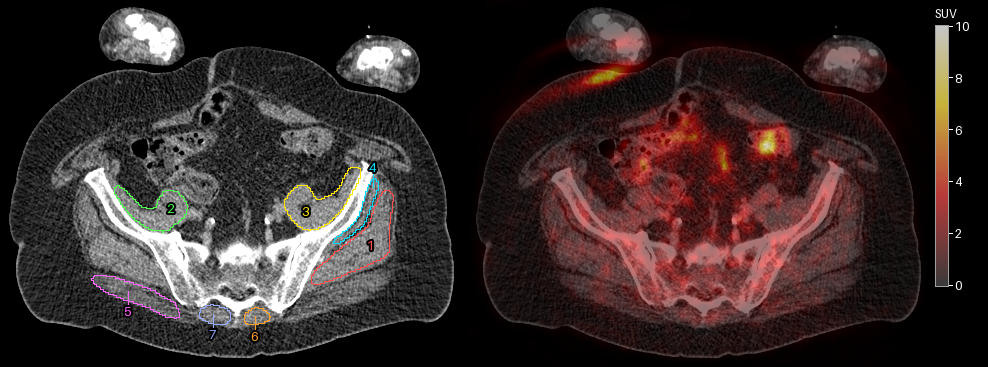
18F-FDG PET/CT, transverse slice; left: CT; right: fused PET/CT.
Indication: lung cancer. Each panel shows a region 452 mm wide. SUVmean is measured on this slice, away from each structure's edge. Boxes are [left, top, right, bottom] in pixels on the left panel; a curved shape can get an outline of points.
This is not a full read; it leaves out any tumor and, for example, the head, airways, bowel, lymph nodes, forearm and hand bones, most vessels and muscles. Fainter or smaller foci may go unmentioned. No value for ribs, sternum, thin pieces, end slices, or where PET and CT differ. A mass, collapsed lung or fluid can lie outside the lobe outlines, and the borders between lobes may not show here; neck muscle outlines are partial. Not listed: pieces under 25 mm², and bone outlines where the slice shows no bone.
Pelvic level.
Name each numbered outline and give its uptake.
1: left gluteus medius, mean SUV 1.1
2: right iliopsoas muscle, mean SUV 1.6
3: left iliopsoas muscle, mean SUV 1.4
4: left gluteus minimus, mean SUV 1.4
5: right gluteus maximus, mean SUV 0.9
6: left paraspinal muscles, mean SUV 1.4
7: right paraspinal muscles, mean SUV 1.2
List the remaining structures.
Left iliac artery: [276, 204, 284, 212]
Right iliac artery: [187, 208, 196, 217]
Left iliac vein: [273, 211, 283, 221]
Right iliac vein: [194, 211, 201, 220]
Left gluteus maximus: [293, 272, 386, 317]; mean SUV 0.9
Right gluteus medius: [77, 205, 161, 281]; mean SUV 1.2
Right gluteus minimus: outline 90,191 99,199 109,217 141,244 114,234 102,223 91,200
Left iliac bone: outline 367,164 375,168 375,172 364,191 355,220 327,242 298,297 277,312 297,247 297,236 324,227 344,209; mean SUV 2.5
Right iliac bone: outline 97,168 102,168 119,204 134,221 157,233 173,233 178,239 176,247 183,256 193,292 186,304 174,297 153,250 110,217 96,191 85,180 88,173; mean SUV 2.2
Sacrum: [177, 239, 296, 317]; mean SUV 2.0
There is also increased uptake at [289, 129, 310, 156], [118, 66, 158, 84], [201, 119, 230, 141], [172, 158, 180, 171] and [314, 129, 319, 139] (highest among them: SUV up to 9.3 here), outside the named organs. Uptake is also increased at [250, 146, 262, 172] (SUV up to 7.3 here).